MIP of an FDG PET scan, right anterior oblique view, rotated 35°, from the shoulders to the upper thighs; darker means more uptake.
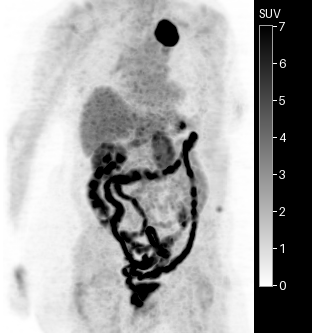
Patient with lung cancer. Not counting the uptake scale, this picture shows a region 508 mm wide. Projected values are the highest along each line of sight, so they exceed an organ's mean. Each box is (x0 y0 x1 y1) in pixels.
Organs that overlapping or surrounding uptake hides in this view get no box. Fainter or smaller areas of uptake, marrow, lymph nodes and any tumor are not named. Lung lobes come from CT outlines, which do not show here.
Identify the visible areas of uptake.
The liver is at (77 86 177 161), around SUV 3.5 as projected. The left kidney is at (147 125 178 179), SUV up to 6.4 here. Right kidney, (89 139 124 185), peak above the display maximum of SUV 7. Bladder (124 263 177 309): peak above the display maximum of SUV 7.
An area of increased uptake lies in the chest, left of the midline, covering (153 19 179 47); peak above the display maximum of SUV 7.
Further areas of uptake project over the abdomen or pelvis at (87 165 174 270), (168 131 198 269), (121 264 136 291) and (133 305 139 311); brightest of these: peak above the display maximum of SUV 7.